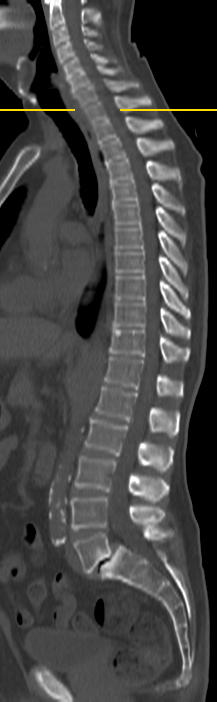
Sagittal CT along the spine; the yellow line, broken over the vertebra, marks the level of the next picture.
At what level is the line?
The line runs through the body of T1.
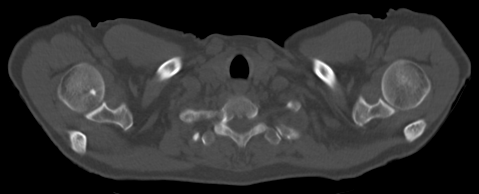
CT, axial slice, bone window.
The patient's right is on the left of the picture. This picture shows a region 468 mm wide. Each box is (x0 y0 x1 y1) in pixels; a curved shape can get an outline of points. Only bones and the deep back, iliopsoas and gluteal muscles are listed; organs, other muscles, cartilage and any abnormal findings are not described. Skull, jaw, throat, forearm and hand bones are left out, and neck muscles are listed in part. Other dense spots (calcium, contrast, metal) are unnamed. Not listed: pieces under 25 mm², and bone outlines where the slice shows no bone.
The T1 vertebra is at (214 99 263 148). Part of T2 at (258 123 280 144) and (202 131 213 144). Left 1st rib at (287 102 300 112). The left 2nd rib is at (276 125 298 138). Right 1st rib at (181 109 220 122). The right 2nd rib is at (192 133 201 140). Left clavicle: (311 58 337 91). Right clavicle: (156 56 182 82). Left humerus at (381 60 430 110). Right humerus: (57 63 104 113). Left scapula: (353 95 397 126) and (403 119 425 141). Right scapula at (83 100 132 129) and (67 130 86 154). Left deep back muscles at (247 137 277 162). Right deep back muscles: (204 137 233 162).